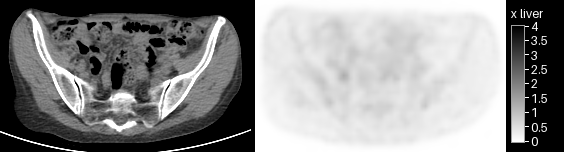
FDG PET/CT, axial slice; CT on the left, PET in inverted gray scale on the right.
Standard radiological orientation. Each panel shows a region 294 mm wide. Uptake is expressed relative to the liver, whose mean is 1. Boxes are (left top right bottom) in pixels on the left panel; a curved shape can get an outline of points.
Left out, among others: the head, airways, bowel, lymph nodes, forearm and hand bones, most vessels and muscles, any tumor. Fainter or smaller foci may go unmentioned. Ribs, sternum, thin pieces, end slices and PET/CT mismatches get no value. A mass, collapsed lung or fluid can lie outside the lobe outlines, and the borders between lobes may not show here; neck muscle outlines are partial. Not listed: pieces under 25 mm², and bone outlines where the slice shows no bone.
The slice passes through the pelvis.
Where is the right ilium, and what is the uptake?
Outline 28,12 39,25 51,59 75,78 80,101 77,113 61,97 39,54; mean uptake 0.7 times the liver's.
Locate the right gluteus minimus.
Outline 26,22 30,26 33,44 45,66 45,70 29,53 24,36.
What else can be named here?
Right gluteus maximus: outline 33,90 73,114 85,128 80,130 72,127 44,110 35,100; mean uptake 0.4 times the liver's
Left gluteus maximus: outline 215,94 217,100 208,111 174,126 160,128 161,124 190,104; mean uptake 0.3 times the liver's
Left ilium: outline 219,17 225,22 219,29 209,62 183,99 162,117 169,80 192,71 200,63; mean uptake 0.6 times the liver's
Right iliac vein: (76 63 84 71)
Left iliac vein: (159 65 170 74)
Right iliac artery: (71 57 82 68)
Left gluteus minimus: outline 222,29 226,31 226,37 221,55 216,64 206,74 200,76 212,58 218,35
Left iliac artery: (156 56 166 64)
Sacrum: (76 79 168 131); mean uptake 0.6 times the liver's
Right iliopsoas: (44 31 74 67); mean uptake 0.4 times the liver's
Left gluteus medius: outline 229,36 235,38 237,50 227,80 220,87 185,102 191,90 217,64; mean uptake 0.3 times the liver's
Left iliopsoas: outline 210,28 205,52 190,71 181,73 164,59 164,51 173,45 179,49 182,58 196,51; mean uptake 0.3 times the liver's
Left deep back muscles: (129 127 143 133)
Right gluteus medius: outline 17,30 22,32 31,58 56,90 56,97 43,92 22,74 13,45 13,35; mean uptake 0.4 times the liver's
Right deep back muscles: (92 123 113 133)